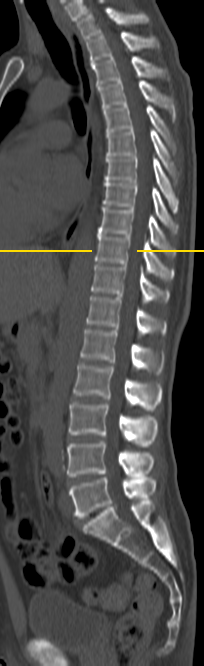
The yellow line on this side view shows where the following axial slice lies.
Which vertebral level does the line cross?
Level: T10.
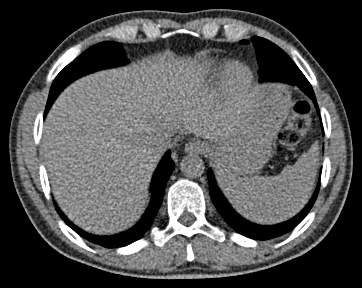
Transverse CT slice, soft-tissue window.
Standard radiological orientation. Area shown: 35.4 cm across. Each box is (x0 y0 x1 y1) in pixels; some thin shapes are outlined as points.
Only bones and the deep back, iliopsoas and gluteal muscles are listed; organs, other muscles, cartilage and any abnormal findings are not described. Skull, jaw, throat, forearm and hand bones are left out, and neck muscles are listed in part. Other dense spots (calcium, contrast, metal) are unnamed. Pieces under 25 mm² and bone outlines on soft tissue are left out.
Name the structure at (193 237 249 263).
Left deep back muscles.
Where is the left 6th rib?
At (294 52 316 85).
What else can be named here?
Right 9th rib: (61 223 95 253)
Right 7th rib: (35 114 42 143)
Right 6th rib: (47 49 74 80)
T10 vertebra: (155 180 223 245)
Left 8th rib: (321 160 329 186)
Part of T9: (187 244 192 259)
Left 9th rib: (275 214 313 246)
Right 8th rib: (40 166 49 199)
Left 7th rib: (321 109 329 137)
Right 10th rib: (120 240 147 253)
Left 10th rib: (230 234 254 245)
Right deep back muscles: (135 238 185 263)